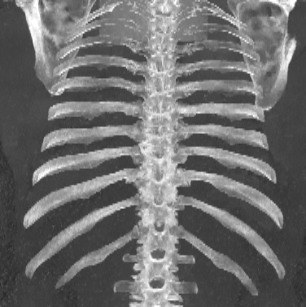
Thick-slab coronal CT projection of the posterior ribs.
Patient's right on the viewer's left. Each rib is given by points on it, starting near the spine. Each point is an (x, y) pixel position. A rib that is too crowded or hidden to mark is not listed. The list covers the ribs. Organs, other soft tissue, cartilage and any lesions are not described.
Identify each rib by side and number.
Right rib 1: (115, 1)
Right rib 2: (93, 14)
Right rib 3: (133, 25) (113, 22) (92, 26)
Right rib 4: (132, 45) (112, 40) (91, 41)
Right rib 5: (131, 66) (111, 60) (90, 59)
Right rib 6: (130, 86) (110, 81) (89, 82)
Right rib 7: (129, 109) (109, 106) (88, 110)
Right rib 8: (129, 131) (108, 131) (87, 135)
Right rib 9: (129, 151) (108, 153) (87, 160)
Right rib 10: (128, 176) (108, 180) (87, 189)
Right rib 11: (128, 203) (108, 210) (87, 223)
Right rib 12: (128, 237) (107, 250) (86, 260)
Left rib 1: (194, 3)
Left rib 2: (194, 12) (234, 21)
Left rib 3: (191, 30) (212, 27) (233, 31)
Left rib 4: (191, 48) (212, 44) (232, 46)
Left rib 5: (189, 68) (211, 64) (231, 66)
Left rib 6: (188, 89) (210, 84) (230, 86)
Left rib 7: (188, 110) (209, 108) (229, 110)
Left rib 8: (187, 130) (208, 128) (229, 134)
Left rib 9: (187, 150) (208, 151) (229, 159)
Left rib 10: (187, 175) (208, 178) (228, 186)
Left rib 11: (187, 201) (208, 209) (229, 221)
Left rib 12: (187, 236) (207, 251) (227, 263)